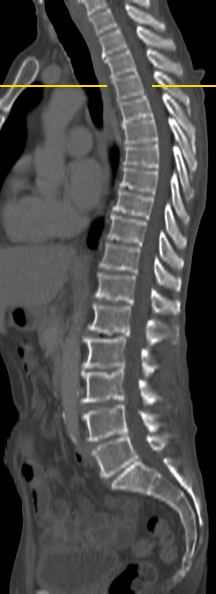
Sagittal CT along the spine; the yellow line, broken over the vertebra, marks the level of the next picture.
The line runs through the body of T4.
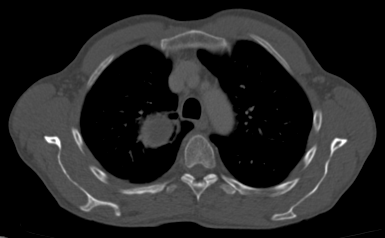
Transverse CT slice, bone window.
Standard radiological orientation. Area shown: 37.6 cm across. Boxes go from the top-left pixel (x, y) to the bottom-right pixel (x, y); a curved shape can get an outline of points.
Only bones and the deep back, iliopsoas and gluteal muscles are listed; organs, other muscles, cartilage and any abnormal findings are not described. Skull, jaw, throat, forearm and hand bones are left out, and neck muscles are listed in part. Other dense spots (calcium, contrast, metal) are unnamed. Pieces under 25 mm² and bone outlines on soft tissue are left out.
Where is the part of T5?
At (222, 185) to (234, 193) and (204, 174) to (215, 179) and (167, 185) to (175, 190).
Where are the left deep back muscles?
At (202, 186) to (234, 210).
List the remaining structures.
Left 5th rib: (222, 176) to (260, 194) and (269, 179) to (297, 196)
T4 vertebra: (184, 134) to (214, 167) and (181, 175) to (217, 198)
Right 5th rib: (122, 181) to (168, 193)
Right 2nd rib: (87, 55) to (112, 88)
Right scapula: outline (45, 136) (59, 138) (60, 160) (71, 179) (95, 198) (117, 204) (118, 215) (108, 205) (98, 205) (88, 211) (80, 208) (86, 202) (86, 196) (63, 172) (58, 162) (58, 149) (48, 143)
Right 3rd rib: (73, 129) to (83, 153)
Left 3rd rib: (313, 111) to (321, 131)
Right deep back muscles: (162, 186) to (192, 207)
Right 4th rib: (90, 166) to (107, 184)
Left 2nd rib: (252, 35) to (291, 73)
Left 4th rib: (304, 146) to (315, 168)
Left scapula: outline (334, 138) (344, 138) (346, 142) (333, 152) (326, 174) (317, 188) (295, 207) (294, 217) (273, 219) (274, 214) (287, 211) (317, 184) (324, 173) (330, 143)
Sternum: (161, 30) to (224, 50)